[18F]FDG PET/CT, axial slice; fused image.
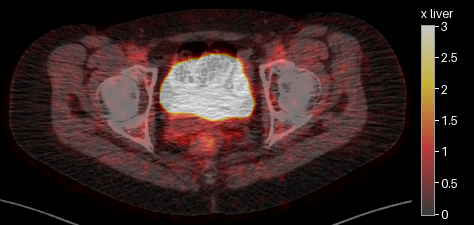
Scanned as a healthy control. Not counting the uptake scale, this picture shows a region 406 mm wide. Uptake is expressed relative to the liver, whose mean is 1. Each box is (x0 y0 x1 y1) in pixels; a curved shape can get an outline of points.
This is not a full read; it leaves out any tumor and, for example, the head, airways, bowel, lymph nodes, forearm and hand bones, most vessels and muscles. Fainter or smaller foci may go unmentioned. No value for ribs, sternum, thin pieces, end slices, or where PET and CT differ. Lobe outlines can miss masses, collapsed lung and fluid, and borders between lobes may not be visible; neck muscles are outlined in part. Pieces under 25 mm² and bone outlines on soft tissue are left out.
Pelvic level.
Structures:
- Urinary bladder: (186 91 232 104); peak over 3 x liver, where the scale ends
- Left external iliac or femoral artery: (274 40 283 50)
- Right external iliac or femoral artery: (128 45 137 54)
- Left external iliac or femoral vein: (267 43 277 56)
- Right external iliac or femoral vein: (136 49 146 59)
- Left gluteus maximus: outline 356,111 363,112 363,122 341,144 269,178 240,187 231,184 230,175 234,168 253,165 276,152 306,142; mean uptake 0.3 times the liver's
- Right gluteus maximus: outline 59,120 106,140 122,151 162,168 181,172 192,184 189,188 165,187 77,150 59,138 56,130; mean uptake 0.3 times the liver's
- Left gluteus medius: (333 82 354 121)
- Right gluteus medius: (50 72 83 124); mean uptake 0.3 times the liver's
- Left gluteus minimus: (325 69 338 108)
- Right gluteus minimus: outline 77,85 83,89 84,96 95,112 98,121 90,116 77,102 74,96 74,88
- Left iliopsoas: (282 37 317 61); mean uptake 0.4 times the liver's
- Right iliopsoas: (96 43 129 67); mean uptake 0.3 times the liver's
- Left hip bone around the acetabulum: (259 58 310 147); mean uptake 0.3 times the liver's
- Right hip bone around the acetabulum: (108 65 157 150); mean uptake 0.4 times the liver's
- Left femur: (277 66 321 115); mean uptake 0.1 times the liver's
- Right femur: (96 74 139 121); mean uptake 0.2 times the liver's
Increased uptake in or close to the urinary bladder lies at (160 54 253 120); peak over 3 x liver, where the scale ends. The bladder's uptake reaches beyond its CT outline.